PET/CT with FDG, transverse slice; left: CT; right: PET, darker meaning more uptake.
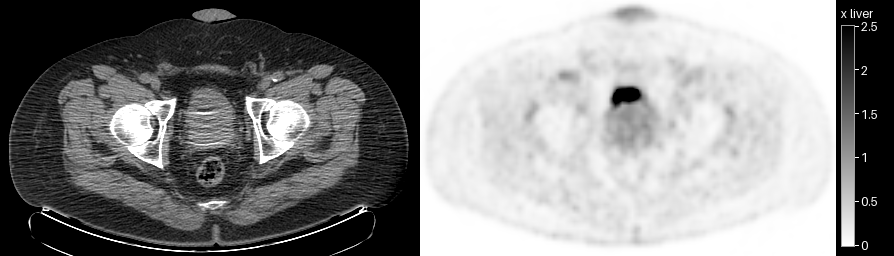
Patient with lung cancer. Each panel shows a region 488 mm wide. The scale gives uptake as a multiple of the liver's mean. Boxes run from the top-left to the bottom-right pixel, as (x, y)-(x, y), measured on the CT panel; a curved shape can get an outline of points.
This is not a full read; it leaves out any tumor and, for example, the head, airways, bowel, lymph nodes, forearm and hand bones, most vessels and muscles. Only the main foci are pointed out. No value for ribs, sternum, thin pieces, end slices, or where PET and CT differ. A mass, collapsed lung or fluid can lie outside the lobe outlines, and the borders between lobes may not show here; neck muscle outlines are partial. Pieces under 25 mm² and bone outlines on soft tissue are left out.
Pelvic level.
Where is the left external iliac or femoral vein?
At (258, 77)-(270, 89).
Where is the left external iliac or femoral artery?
At (271, 72)-(283, 81).
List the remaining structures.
Left iliopsoas: (269, 75)-(313, 98); mean uptake 0.3 times the liver's
Right hip bone around the acetabulum: (128, 99)-(174, 167); mean uptake 0.3 times the liver's
Left femur: (267, 100)-(309, 141); mean uptake 0.1 times the liver's
Right iliopsoas: (107, 75)-(147, 98); mean uptake 0.3 times the liver's
Left gluteus medius: (312, 109)-(351, 161); mean uptake 0.4 times the liver's
Left hip bone around the acetabulum: (246, 97)-(292, 163); mean uptake 0.3 times the liver's
Right gluteus medius: (63, 108)-(104, 164); mean uptake 0.4 times the liver's
Left gluteus minimus: outline (322, 103) (327, 106) (326, 127) (318, 138) (303, 148) (303, 143) (314, 128)
Left gluteus maximus: outline (348, 153) (354, 155) (354, 161) (333, 184) (250, 223) (237, 223) (230, 218) (230, 209) (250, 191) (289, 175) (327, 164); mean uptake 0.3 times the liver's
Right gluteus minimus: outline (94, 123) (101, 126) (106, 135) (124, 152) (123, 154) (112, 151) (94, 137) (91, 131)
Urinary bladder: (187, 88)-(232, 132); peak over 2.5 x liver, where the scale ends
Right gluteus maximus: outline (73, 157) (95, 169) (112, 172) (159, 189) (190, 207) (198, 218) (197, 224) (189, 229) (178, 228) (123, 202) (81, 187) (72, 180) (69, 173) (69, 164); mean uptake 0.3 times the liver's
Right external iliac or femoral artery: (139, 74)-(150, 83)
Right external iliac or femoral vein: (150, 77)-(160, 89)
Right femur: (110, 103)-(152, 145); mean uptake 0.2 times the liver's
Coccyx or lowest sacrum: (199, 201)-(225, 208)
On PET there is increased uptake at (192, 87)-(220, 105), in or next to the urinary bladder (peak over 2.5 x liver, where the scale ends).